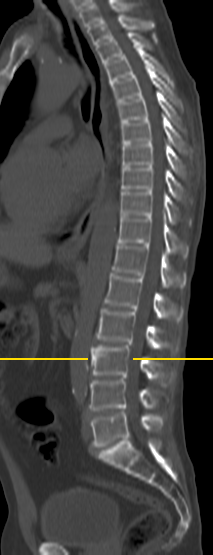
Sagittal CT along the spine; the yellow line, broken over the vertebra, marks the level of the next picture.
The slice is at L3.
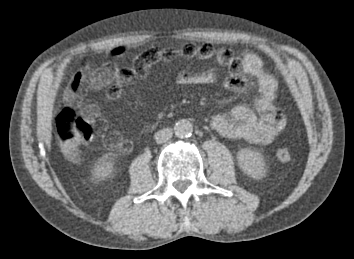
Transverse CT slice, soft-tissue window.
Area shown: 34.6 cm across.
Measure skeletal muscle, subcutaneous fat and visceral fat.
Skeletal muscle: 125 cm², mean density 24 HU
Visceral fat: 204 cm²
Subcutaneous fat: 125 cm², mean density -96 HU